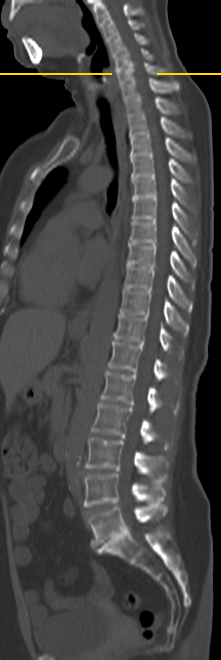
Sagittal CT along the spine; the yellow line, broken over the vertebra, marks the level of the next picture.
The slice is at C6.
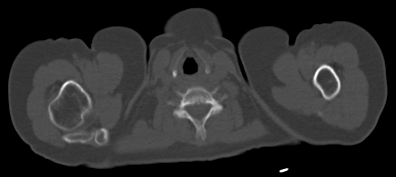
CT, axial slice, bone window.
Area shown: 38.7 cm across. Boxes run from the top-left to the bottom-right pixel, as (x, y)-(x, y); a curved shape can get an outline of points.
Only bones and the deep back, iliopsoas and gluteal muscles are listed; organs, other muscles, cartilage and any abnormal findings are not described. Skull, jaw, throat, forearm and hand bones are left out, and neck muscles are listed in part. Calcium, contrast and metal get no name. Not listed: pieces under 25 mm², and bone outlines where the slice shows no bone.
Labeled structures:
C6: outline (190, 88) (203, 88) (208, 92) (217, 88) (211, 95) (215, 100) (226, 95) (218, 102) (221, 110) (206, 118) (203, 139) (196, 136) (191, 119) (173, 114) (181, 108) (182, 97) (176, 92) (184, 94)
Right clavicle: (91, 128)-(108, 143)
Left humerus: (313, 64)-(340, 100)
Right humerus: (48, 79)-(92, 131)
Right scapula: (63, 127)-(91, 142)
Left paraspinal muscles (part): (207, 117)-(226, 137)
Right paraspinal muscles (part): (164, 120)-(189, 137)